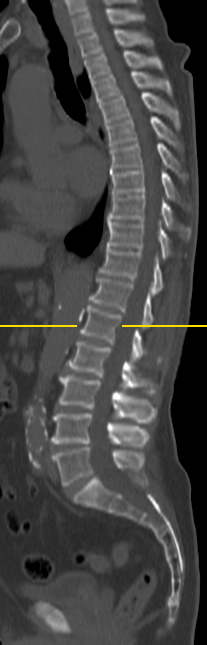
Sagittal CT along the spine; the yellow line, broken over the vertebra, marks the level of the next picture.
The line runs through the body of L1.
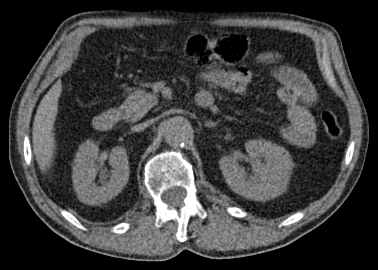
Axial CT, soft-tissue window.
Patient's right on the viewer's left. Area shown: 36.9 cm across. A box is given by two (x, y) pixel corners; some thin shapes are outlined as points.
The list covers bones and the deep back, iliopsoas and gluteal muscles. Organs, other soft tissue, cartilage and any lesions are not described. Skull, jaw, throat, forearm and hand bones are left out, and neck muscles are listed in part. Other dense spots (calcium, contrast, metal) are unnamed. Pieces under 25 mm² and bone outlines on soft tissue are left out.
Labeled structures:
Part of T12: (177, 205)-(194, 241) and (164, 210)-(176, 220)
L1 vertebra: (144, 152)-(205, 226)
Left 10th rib: (346, 141)-(353, 163)
Left 11th rib: (281, 213)-(302, 224)
Left 12th rib: (229, 209)-(246, 217)
Right 10th rib: (24, 136)-(29, 163)
Right 11th rib: (61, 210)-(85, 229)
Right 12th rib: (112, 224)-(126, 232)
Left deep back muscles: (190, 209)-(271, 246)
Right deep back muscles: (101, 219)-(174, 251)